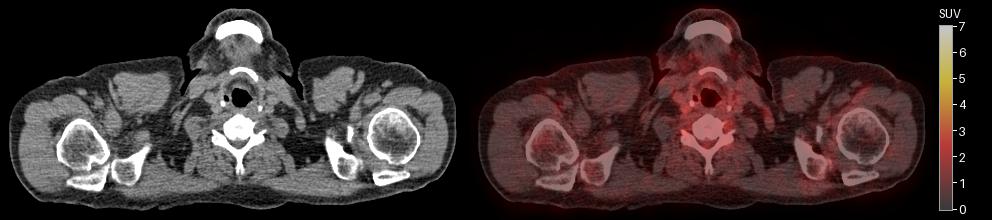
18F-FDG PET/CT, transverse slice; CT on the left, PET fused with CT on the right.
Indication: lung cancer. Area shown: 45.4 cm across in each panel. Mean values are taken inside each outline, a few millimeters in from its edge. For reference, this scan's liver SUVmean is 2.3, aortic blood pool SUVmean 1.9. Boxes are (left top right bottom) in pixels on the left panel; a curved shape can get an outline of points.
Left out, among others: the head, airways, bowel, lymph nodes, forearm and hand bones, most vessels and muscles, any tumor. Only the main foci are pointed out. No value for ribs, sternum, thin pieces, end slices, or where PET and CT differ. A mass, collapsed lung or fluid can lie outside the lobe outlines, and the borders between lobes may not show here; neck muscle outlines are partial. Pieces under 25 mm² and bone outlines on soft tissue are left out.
Level of the middle cervical spine.
| Structure | Location | Uptake |
|---|---|---|
| left paraspinal muscles (part) | (247 149 272 176) | mean SUV 0.9 |
| right paraspinal muscles (part) | (200 152 229 177) | mean SUV 0.9 |
| left clavicle | (326 140 362 178) | mean SUV 0.9 |
| right clavicle | (111 149 146 183) | mean SUV 1.0 |
| left humerus | (367 108 419 164) | mean SUV 0.7 |
| right humerus | (57 118 108 171) | mean SUV 0.9 |
| left scapula | (373 167 408 184) | mean SUV 0.6 |
| right scapula | (68 160 110 190) | mean SUV 0.7 |
| cervical vertebrae (parts of two levels) | (228 115 247 126) and (224 120 253 137) and outline 213,131 223,135 234,149 246,146 253,135 262,131 264,139 244,152 241,157 243,173 237,173 236,155 226,146 211,140 | - |